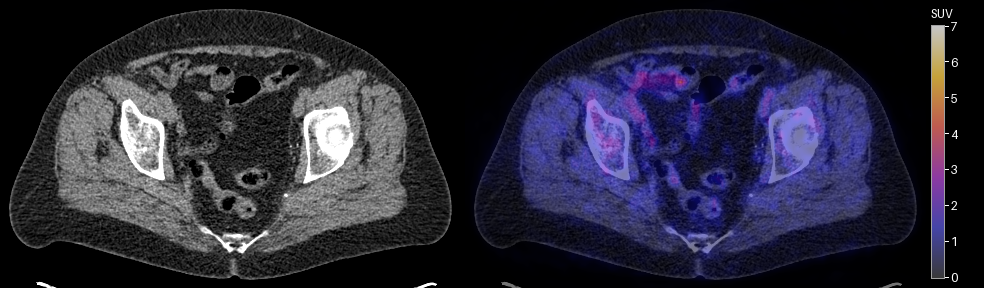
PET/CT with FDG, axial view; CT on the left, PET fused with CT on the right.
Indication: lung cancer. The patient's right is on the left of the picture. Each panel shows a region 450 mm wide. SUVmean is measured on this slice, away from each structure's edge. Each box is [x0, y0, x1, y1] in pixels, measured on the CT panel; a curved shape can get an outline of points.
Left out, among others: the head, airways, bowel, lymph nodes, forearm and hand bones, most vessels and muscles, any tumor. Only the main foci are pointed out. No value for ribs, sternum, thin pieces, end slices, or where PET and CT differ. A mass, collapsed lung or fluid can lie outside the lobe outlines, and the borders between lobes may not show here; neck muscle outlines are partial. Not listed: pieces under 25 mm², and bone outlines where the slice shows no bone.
Pelvic level.
On this slice:
- Left external iliac or femoral artery: [299, 87, 311, 97]
- Right external iliac or femoral artery: [158, 92, 171, 103]
- Left external iliac or femoral vein: [292, 95, 304, 117]
- Right external iliac or femoral vein: [165, 103, 177, 122]
- Left gluteus maximus: outline 393,173 403,200 392,213 336,226 292,245 273,242 273,232 289,218 324,201 349,197 368,189; SUVmean about 0.7
- Right gluteus maximus: outline 67,170 90,183 124,187 172,207 203,235 206,245 189,248 120,217 68,203 61,192 62,173; SUVmean about 0.7
- Left gluteus medius: [352, 104, 401, 188]; SUVmean about 1.0
- Right gluteus medius: [58, 107, 109, 179]; SUVmean about 1.0
- Left gluteus minimus: outline 366,101 377,110 377,129 360,162 339,176 346,168 349,153 361,139 369,116; SUVmean about 1.1
- Right gluteus minimus: outline 99,101 109,107 112,134 132,168 110,156 99,139 95,125 95,107; SUVmean about 1.0
- Left iliopsoas: [309, 75, 358, 105]; SUVmean about 0.9
- Right iliopsoas: [110, 81, 166, 119]; SUVmean about 1.4
- Left ilium and acetabulum: [304, 106, 352, 182]; SUVmean about 1.2
- Right ilium and acetabulum: [121, 100, 163, 180]; SUVmean about 1.7
- Sacrum: outline 201,227 206,227 218,237 224,234 238,234 255,238 264,230 266,234 250,243 241,253 238,251 238,243 232,243 234,248 229,251 217,237 204,233; SUVmean about 0.7
- Left femur: [329, 126, 346, 144]